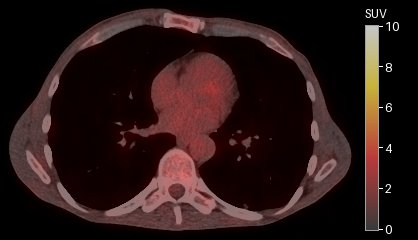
18F-FDG PET/CT, axial slice; fused image.
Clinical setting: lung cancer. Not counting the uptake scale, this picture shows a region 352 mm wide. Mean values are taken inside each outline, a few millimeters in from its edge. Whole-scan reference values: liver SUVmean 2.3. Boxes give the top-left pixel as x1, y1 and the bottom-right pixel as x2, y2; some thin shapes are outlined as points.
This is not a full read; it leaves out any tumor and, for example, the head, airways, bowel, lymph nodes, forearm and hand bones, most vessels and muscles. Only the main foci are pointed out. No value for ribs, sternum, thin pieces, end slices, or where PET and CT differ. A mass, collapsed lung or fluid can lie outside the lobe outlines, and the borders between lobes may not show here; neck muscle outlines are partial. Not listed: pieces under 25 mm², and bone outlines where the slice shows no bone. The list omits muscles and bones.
Chest.
Outlined structures:
- Left lower lobe: x1=200 y1=100 x2=311 y2=210; SUVmean 0.5, well below the liver
- Right lower lobe: x1=49 y1=107 x2=174 y2=208; SUVmean 0.5, well below the liver
- Right middle lobe: x1=51 y1=27 x2=191 y2=116; SUVmean 0.3, well below the liver
- Left upper lobe: x1=197 y1=37 x2=308 y2=122; SUVmean 0.3, well below the liver
- Right upper lobe: x1=162 y1=29 x2=201 y2=46
- Myocardium: x1=211 y1=81 x2=233 y2=108
- Left atrium: x1=160 y1=106 x2=217 y2=134; SUVmean 2.0, similar to the liver
- Right atrium: x1=148 y1=64 x2=176 y2=108; SUVmean 1.7, below the liver
- Left ventricle: x1=206 y1=89 x2=213 y2=100
- Right ventricle: x1=189 y1=52 x2=233 y2=82; SUVmean 1.7, below the liver
- Aorta: x1=189 y1=135 x2=216 y2=162 and x1=178 y1=81 x2=194 y2=97; SUVmean 1.9, below the liver